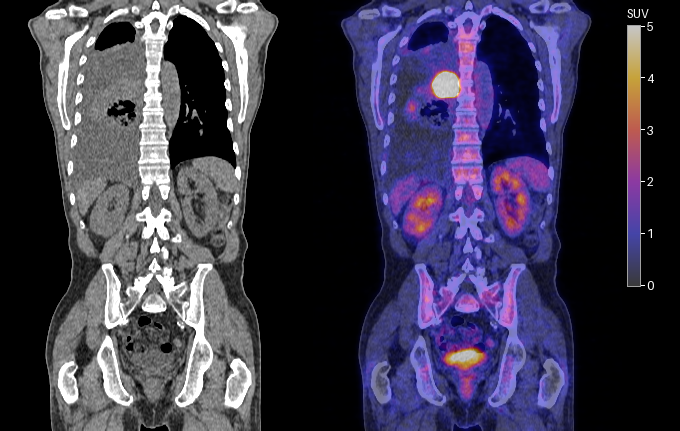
[18F]FDG PET/CT, coronal reformat; CT on the left, PET fused with CT on the right.
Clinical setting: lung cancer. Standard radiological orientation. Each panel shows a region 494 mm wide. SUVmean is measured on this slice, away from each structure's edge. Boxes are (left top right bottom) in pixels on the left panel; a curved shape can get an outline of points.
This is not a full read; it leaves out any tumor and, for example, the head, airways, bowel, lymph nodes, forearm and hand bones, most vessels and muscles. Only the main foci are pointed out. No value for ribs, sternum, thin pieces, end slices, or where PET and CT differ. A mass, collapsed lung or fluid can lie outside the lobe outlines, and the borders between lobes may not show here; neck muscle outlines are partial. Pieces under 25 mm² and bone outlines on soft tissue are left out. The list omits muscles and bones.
The plane lies in the back part of the trunk.
Anatomy and uptake:
Urinary bladder: (132 354 154 368) and (169 356 171 359); peak over SUV 5, where the scale ends
Left kidney: (176 167 217 237); SUVmean about 2.3, above the liver
Right kidney: (89 184 128 235); SUVmean about 2.4, above the liver
Liver: (76 176 105 215); SUVmean about 1.6
Left lower lobe: (169 73 235 166); SUVmean about 0.5, well below the liver
Left upper lobe: (164 17 224 89); SUVmean about 0.3, well below the liver
Right upper lobe: (95 22 133 50); SUVmean about 0.5, well below the liver
Spleen: (192 156 235 192); SUVmean about 1.7, similar to the liver
Aorta: (161 62 179 130); SUVmean about 1.3, below the liver
Increased uptake in or close to the urinary bladder lies at (135 350 167 363); peak over SUV 5, where the scale ends.
A focus of increased uptake lies in the chest, right of the midline, next to the spine, at (117 71 146 98); peak over SUV 5, where the scale ends. A focus of increased uptake lies in the chest, right of the midline, at (97 105 100 110); peak SUV 2.8 in this picture.